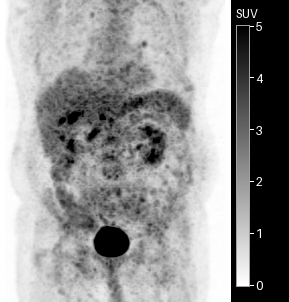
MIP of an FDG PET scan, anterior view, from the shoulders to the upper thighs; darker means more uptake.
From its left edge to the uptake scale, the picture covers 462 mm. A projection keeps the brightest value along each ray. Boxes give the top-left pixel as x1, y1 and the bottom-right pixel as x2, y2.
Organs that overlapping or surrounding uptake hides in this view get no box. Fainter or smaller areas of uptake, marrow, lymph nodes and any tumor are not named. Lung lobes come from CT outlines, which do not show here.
[{"structure": "liver", "location": "x1=35 y1=66 x2=132 y2=164", "uptake": "around SUV 3.0 as projected"}, {"structure": "spleen", "location": "x1=136 y1=89 x2=188 y2=134", "uptake": "around SUV 3.0 as projected"}, {"structure": "right kidney", "location": "x1=50 y1=100 x2=90 y2=164", "uptake": "peak above the display maximum of SUV 5"}, {"structure": "left kidney", "location": "x1=134 y1=122 x2=168 y2=171", "uptake": "peak above the display maximum of SUV 5"}, {"structure": "bladder", "location": "x1=92 y1=221 x2=129 y2=261", "uptake": "peak above the display maximum of SUV 5"}]
Further increased uptake at x1=63 y1=155 x2=74 y2=167 (peak above the display maximum of SUV 5) lies outside the named organs, though on this projection it may overlap them. There is also increased uptake at x1=96 y1=106 x2=105 y2=120 and x1=107 y1=116 x2=114 y2=122 on this projection (brightest of these: peak above the display maximum of SUV 5).